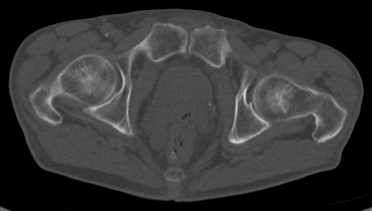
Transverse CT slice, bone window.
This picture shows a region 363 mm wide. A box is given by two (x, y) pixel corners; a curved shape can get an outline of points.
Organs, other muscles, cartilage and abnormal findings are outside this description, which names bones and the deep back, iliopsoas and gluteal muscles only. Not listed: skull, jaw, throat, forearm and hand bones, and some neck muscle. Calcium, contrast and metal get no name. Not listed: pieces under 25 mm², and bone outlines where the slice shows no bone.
Pelvic level.
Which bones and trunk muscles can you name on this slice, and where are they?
The left hip bone around the acetabulum is at (229, 66)-(271, 145). The left pubic bone is at (189, 26)-(231, 67). Right hip bone at outline (155, 23) (171, 23) (182, 28) (186, 32) (185, 50) (160, 62) (153, 62) (140, 51) (135, 55) (129, 71) (128, 117) (132, 134) (127, 136) (84, 109) (120, 90) (123, 77) (113, 58) (139, 44). Coccyx or lowest sacrum: (166, 168)-(180, 182). Left femur: (252, 73)-(346, 142). The right femur is at (29, 53)-(116, 124). The left gluteus maximus is at (195, 141)-(328, 188). The right gluteus maximus is at (38, 126)-(154, 184). Right gluteus medius at (19, 77)-(28, 94). Left iliopsoas at (277, 52)-(305, 76). Right iliopsoas at (70, 32)-(100, 48).